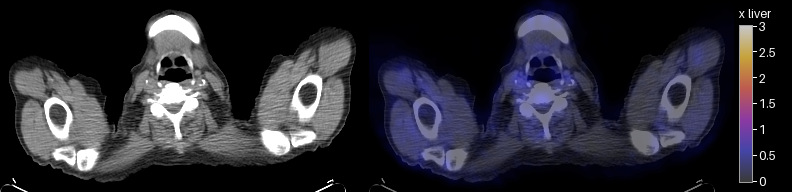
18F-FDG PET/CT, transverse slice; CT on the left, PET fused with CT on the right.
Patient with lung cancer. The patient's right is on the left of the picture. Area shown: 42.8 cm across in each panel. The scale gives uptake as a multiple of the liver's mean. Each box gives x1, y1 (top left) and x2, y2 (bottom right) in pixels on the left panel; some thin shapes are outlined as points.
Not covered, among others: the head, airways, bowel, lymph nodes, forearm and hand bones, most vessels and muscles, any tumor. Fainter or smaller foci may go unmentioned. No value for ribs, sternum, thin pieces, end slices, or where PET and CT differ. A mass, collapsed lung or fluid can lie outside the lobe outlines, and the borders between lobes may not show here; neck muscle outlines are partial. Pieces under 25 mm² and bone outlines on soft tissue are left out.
Level of the middle cervical spine.
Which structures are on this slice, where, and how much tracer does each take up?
Structures:
Left deep back muscles (part): x1=183 y1=121 x2=201 y2=140; mean uptake 0.2 times the liver's
Right deep back muscles (part): x1=152 y1=124 x2=170 y2=142; mean uptake 0.3 times the liver's
Left clavicle: x1=263 y1=132 x2=289 y2=152
Right clavicle: x1=77 y1=150 x2=96 y2=168
Left humerus: x1=293 y1=75 x2=321 y2=122; mean uptake 0.1 times the liver's
Right humerus: x1=45 y1=97 x2=71 y2=138; mean uptake 0.2 times the liver's
Left scapula: x1=291 y1=125 x2=314 y2=145; mean uptake 0.1 times the liver's
Right scapula: x1=54 y1=146 x2=75 y2=164; mean uptake 0.2 times the liver's
Cervical vertebrae (parts of three levels): x1=166 y1=83 x2=177 y2=88 and x1=148 y1=87 x2=199 y2=102 and outline 189,100 195,100 196,104 189,104 182,112 178,121 181,138 177,138 174,122 162,110 151,109 151,107 153,104 157,104 168,113 175,115 181,111 and x1=185 y1=104 x2=195 y2=110 and x1=152 y1=110 x2=163 y2=115